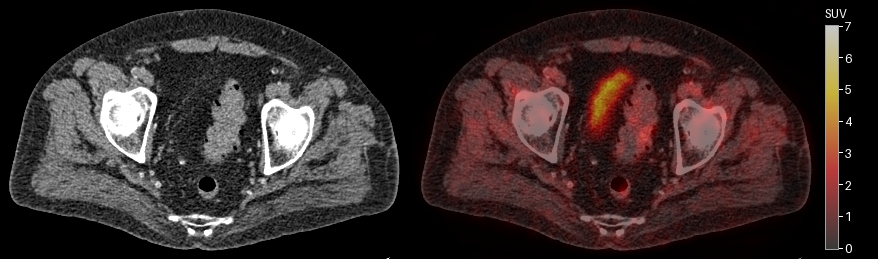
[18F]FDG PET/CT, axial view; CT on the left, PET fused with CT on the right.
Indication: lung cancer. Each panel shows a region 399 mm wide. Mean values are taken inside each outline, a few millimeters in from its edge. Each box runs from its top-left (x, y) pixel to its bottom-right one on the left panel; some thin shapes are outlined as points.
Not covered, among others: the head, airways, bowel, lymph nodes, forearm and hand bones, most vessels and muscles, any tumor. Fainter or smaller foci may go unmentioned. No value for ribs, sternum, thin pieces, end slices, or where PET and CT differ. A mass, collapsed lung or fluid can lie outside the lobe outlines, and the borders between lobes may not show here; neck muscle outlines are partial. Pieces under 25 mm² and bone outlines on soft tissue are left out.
Pelvis.
Left external iliac or femoral artery at (279, 82) to (289, 93). The right external iliac or femoral artery is at (132, 67) to (143, 78). Left external iliac or femoral vein at (266, 84) to (278, 96). Right external iliac or femoral vein at (141, 71) to (154, 86). Left gluteus maximus, (239, 176) to (366, 227), mean SUV 0.6. The right gluteus maximus is at outline (49, 153) (54, 153) (65, 165) (94, 171) (145, 196) (163, 213) (165, 226) (153, 229) (104, 204) (42, 192) (36, 177), mean SUV 0.7. The left gluteus medius is at (301, 125) to (366, 181), mean SUV 0.9. The right gluteus medius is at (49, 102) to (86, 163), mean SUV 1.1. Left gluteus minimus outline (336, 116) (345, 119) (345, 127) (337, 141) (320, 158) (295, 172) (304, 154): mean SUV 0.9. Right gluteus minimus (78, 102) to (111, 149): mean SUV 1.2. Left iliopsoas muscle, (287, 80) to (333, 106), mean SUV 1.1. The right iliopsoas muscle is at (89, 64) to (134, 90), mean SUV 0.8. Left iliac bone and acetabulum (261, 99) to (314, 173): mean SUV 0.8. The right iliac bone and acetabulum are at (101, 87) to (157, 163), mean SUV 0.7. Sacrum, (169, 214) to (231, 235), mean SUV 0.6. Right femur at (111, 104) to (136, 128).
Further areas of uptake in the abdomen or pelvis: (182, 80) to (205, 117); SUV up to 5.0 here.